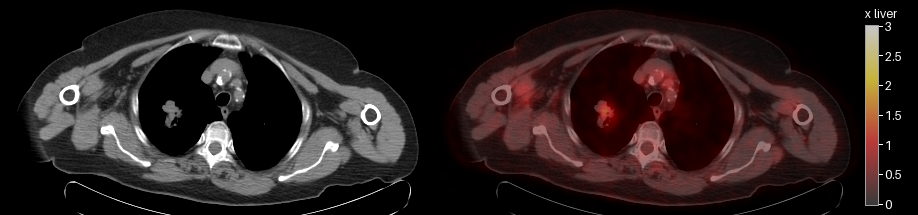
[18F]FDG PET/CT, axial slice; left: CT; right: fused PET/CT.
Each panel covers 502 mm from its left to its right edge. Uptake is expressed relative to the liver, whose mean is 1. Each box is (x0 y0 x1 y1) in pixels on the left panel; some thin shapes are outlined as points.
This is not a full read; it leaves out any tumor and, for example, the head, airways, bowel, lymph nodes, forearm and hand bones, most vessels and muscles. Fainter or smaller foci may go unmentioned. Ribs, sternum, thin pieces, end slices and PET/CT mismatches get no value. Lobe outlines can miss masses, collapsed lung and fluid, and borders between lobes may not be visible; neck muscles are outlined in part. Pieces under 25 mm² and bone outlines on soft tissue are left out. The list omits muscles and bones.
Chest.
The lower lobe of the left lung is at (233 142 277 169). The upper lobe of the left lung is at (228 53 301 159), about 0.2 x liver. Upper lobe of the right lung (139 45 221 154): about 0.2 x liver.